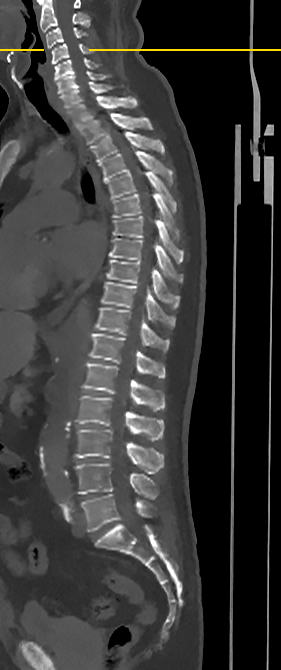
Sagittal CT along the spine; the yellow line, broken over the vertebra, marks the level of the next picture.
The slice is at C4.
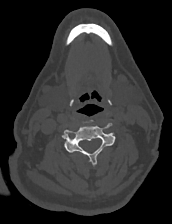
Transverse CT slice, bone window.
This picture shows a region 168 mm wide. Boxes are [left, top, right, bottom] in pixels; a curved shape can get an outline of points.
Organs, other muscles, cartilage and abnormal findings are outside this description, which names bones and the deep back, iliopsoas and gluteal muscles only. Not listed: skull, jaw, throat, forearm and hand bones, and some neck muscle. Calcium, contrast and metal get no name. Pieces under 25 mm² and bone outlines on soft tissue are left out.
Structures:
C4 vertebra: [63, 124, 117, 167]